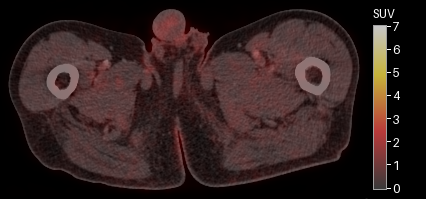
FDG PET/CT, transverse slice; fused image.
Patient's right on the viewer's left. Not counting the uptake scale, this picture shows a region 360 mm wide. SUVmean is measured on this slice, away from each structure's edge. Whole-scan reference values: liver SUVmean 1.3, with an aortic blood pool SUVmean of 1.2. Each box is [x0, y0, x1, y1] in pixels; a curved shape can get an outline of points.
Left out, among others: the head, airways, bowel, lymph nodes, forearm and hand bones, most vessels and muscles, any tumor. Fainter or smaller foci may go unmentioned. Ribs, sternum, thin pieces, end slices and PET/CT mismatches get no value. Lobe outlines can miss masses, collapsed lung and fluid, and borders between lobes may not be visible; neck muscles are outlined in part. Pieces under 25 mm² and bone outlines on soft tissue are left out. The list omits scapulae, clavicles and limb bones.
Upper thighs.
On this slice:
- Left gluteus maximus: [228, 106, 324, 167]; SUVmean 0.5
- Right gluteus maximus: [56, 120, 144, 175]; SUVmean 0.4